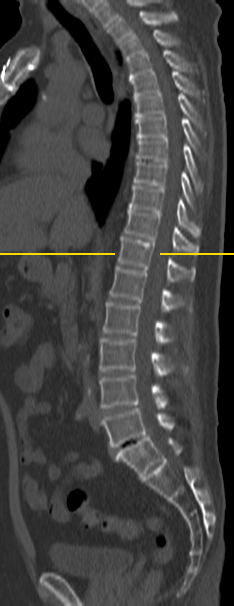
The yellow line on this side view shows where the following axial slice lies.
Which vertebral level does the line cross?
The line crosses the T12 vertebral body.
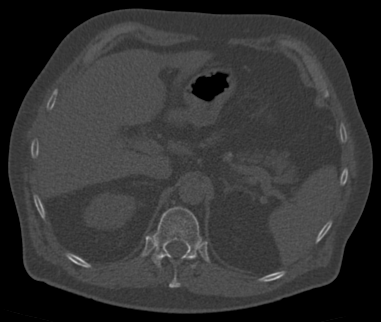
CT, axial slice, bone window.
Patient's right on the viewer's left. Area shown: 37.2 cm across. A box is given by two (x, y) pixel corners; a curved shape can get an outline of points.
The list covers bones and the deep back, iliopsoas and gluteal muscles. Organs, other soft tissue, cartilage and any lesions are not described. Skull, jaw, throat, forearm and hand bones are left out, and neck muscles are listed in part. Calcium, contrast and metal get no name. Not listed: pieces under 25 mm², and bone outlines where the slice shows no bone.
Anatomy:
- Part of T11: (169, 272)-(179, 288)
- T12 vertebra: (152, 207)-(200, 266)
- Left 8th rib: (340, 124)-(346, 141)
- Left 9th rib: (340, 169)-(346, 184)
- Left 10th rib: (315, 221)-(331, 243)
- Left 11th rib: (258, 272)-(283, 281)
- Left 12th rib: (199, 241)-(209, 261)
- Right 8th rib: (47, 90)-(57, 109)
- Right 9th rib: (32, 139)-(37, 158)
- Right 10th rib: (33, 195)-(45, 220)
- Right 11th rib: (67, 253)-(91, 268)
- Right 12th rib: (141, 236)-(154, 256)
- Left deep back muscles: (181, 266)-(251, 294)
- Right deep back muscles: (101, 261)-(168, 286)